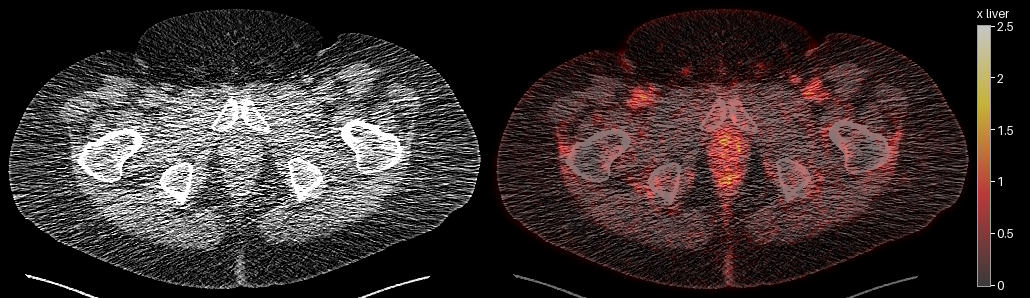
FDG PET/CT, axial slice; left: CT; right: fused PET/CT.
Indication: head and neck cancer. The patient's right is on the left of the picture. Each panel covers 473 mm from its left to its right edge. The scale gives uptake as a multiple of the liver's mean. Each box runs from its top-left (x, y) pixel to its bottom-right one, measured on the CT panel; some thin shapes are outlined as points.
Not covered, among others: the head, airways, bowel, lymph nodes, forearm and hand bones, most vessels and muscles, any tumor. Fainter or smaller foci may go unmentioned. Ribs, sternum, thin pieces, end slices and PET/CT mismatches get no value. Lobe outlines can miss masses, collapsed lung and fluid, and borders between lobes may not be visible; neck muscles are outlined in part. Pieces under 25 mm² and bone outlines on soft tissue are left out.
The slice passes through the pelvis.
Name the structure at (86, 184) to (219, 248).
Right gluteus maximus, mean uptake 0.2 times the liver's.
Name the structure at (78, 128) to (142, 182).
Right femur, mean uptake 0.2 times the liver's.
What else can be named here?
Left pubic bone: (241, 95) to (269, 134); mean uptake 0.4 times the liver's
Left ischium: (288, 158) to (322, 199); mean uptake 0.3 times the liver's
Left gluteus maximus: (263, 177) to (394, 243); mean uptake 0.2 times the liver's
Left femur: (340, 119) to (401, 173); mean uptake 0.2 times the liver's
Right iliopsoas: (120, 109) to (139, 123); mean uptake 0.2 times the liver's
Right ischium: (160, 163) to (193, 203); mean uptake 0.3 times the liver's
Right pubic bone: (211, 96) to (237, 131); mean uptake 0.5 times the liver's
Left iliopsoas: (340, 104) to (356, 119)